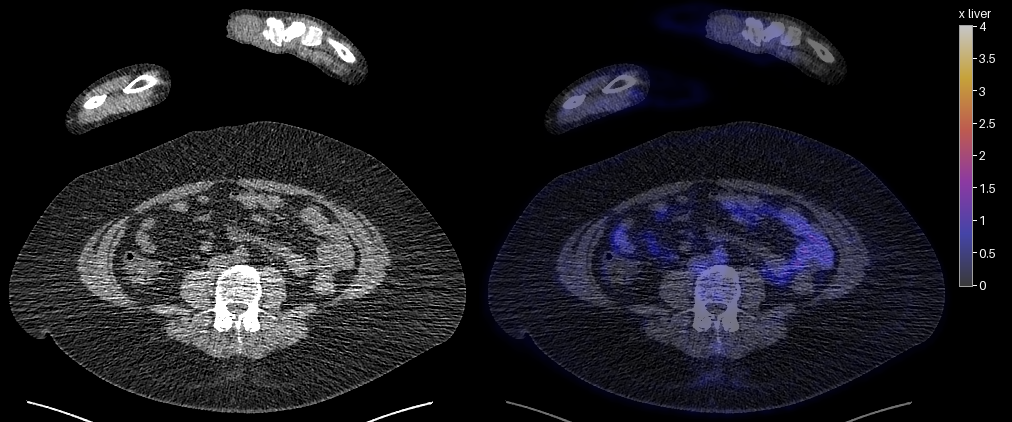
[18F]FDG PET/CT, transverse slice; CT on the left, PET fused with CT on the right.
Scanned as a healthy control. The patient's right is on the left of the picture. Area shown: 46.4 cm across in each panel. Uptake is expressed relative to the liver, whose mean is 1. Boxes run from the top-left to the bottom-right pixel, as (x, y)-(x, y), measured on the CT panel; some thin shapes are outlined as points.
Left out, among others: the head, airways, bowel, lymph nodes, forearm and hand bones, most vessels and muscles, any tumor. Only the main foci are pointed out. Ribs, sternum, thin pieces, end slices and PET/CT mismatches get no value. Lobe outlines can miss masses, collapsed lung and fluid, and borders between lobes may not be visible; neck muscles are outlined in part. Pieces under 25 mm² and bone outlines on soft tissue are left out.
Abdomen.
Outlined structures:
Aorta: (233, 246)-(248, 262)
Inferior vena cava: (209, 255)-(231, 269); mean uptake 0.5 times the liver's
Left deep back muscles: (245, 319)-(302, 357); mean uptake 0.2 times the liver's
Right deep back muscles: (169, 318)-(234, 355); mean uptake 0.1 times the liver's
Left psoas: (260, 267)-(284, 307); mean uptake 0.2 times the liver's
Right psoas: (182, 270)-(214, 306); mean uptake 0.1 times the liver's
Vertebrae (parts of two levels): (213, 266)-(260, 330) and (222, 318)-(231, 328) and (244, 318)-(253, 330); mean uptake 0.4 times the liver's